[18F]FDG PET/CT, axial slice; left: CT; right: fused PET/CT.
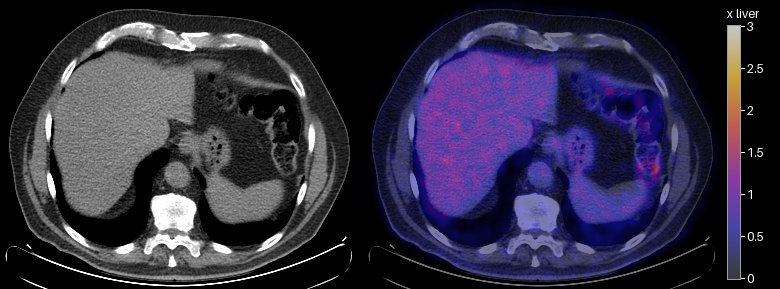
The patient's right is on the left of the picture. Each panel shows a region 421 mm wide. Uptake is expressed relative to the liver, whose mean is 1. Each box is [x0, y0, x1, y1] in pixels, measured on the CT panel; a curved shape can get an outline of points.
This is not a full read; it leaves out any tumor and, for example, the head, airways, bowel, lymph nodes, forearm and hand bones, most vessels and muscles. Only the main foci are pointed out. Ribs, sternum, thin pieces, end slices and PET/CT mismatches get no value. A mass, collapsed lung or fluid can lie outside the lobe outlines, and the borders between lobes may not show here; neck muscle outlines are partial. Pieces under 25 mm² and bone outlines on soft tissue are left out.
Level of the lung bases and upper abdomen.
Liver, [54, 51, 194, 214], mean uptake on this slice 0.9 times the whole liver's mean. The lower lobe of the left lung is at outline 201,199 213,220 221,226 237,227 275,222 291,210 286,222 262,241 250,245 226,245 218,242 205,230 199,210 and [195, 171, 202, 184]. Lower lobe of the right lung, outline 163,150 167,151 167,157 155,171 150,183 144,227 130,240 118,245 98,242 79,232 65,218 51,171 51,155 63,207 70,215 89,221 90,225 93,222 106,222 108,227 135,208 142,188 139,185 138,169 149,157, about 0.2 x liver. Spleen, [206, 173, 283, 223], about 0.6 x liver. Stomach with its contents [192, 126, 231, 172]: about 0.8 x liver. Aorta [164, 161, 189, 187]: about 0.7 x liver. The IVC is at [146, 134, 164, 148]. The left paraspinal muscles are at [176, 249, 226, 267], about 0.3 x liver. Right paraspinal muscles, [128, 247, 167, 264], about 0.3 x liver. Sternum at [173, 35, 195, 50]. Vertebrae (parts of two levels): [154, 199, 193, 230] and [144, 235, 199, 256] and [169, 257, 175, 266]. Right ribs at [61, 61, 74, 83] and [46, 114, 50, 139] and [47, 174, 55, 198] and [65, 227, 89, 247] and [117, 244, 134, 252]. Left ribs at [290, 75, 304, 96] and [309, 126, 314, 151] and [297, 184, 306, 203] and [258, 234, 281, 251] and [211, 243, 230, 252].